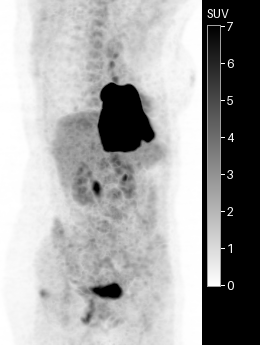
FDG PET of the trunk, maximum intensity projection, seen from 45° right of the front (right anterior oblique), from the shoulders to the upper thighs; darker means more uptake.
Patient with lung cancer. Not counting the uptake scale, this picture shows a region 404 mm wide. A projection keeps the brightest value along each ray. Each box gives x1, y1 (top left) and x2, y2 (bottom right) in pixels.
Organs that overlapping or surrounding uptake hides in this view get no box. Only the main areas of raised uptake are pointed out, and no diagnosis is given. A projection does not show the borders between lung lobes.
Left kidney x1=101 y1=145 x2=138 y2=203: peak above SUV 7, the top of the scale. Right kidney x1=65 y1=157 x2=102 y2=210: peak above SUV 7, the top of the scale. The urinary bladder is at x1=86 y1=278 x2=125 y2=300, peak above SUV 7, the top of the scale.
Increased uptake in the chest, left of the midline covers x1=96 y1=83 x2=156 y2=152 (peak above SUV 7, the top of the scale). Focal uptake in the left lung field, in or next to the left lower lobe, at x1=112 y1=76 x2=119 y2=83: peak SUV 4.6 in this picture.
Further areas of uptake project over the abdomen or pelvis at x1=82 y1=311 x2=92 y2=323; peak SUV 5.3 in this picture.